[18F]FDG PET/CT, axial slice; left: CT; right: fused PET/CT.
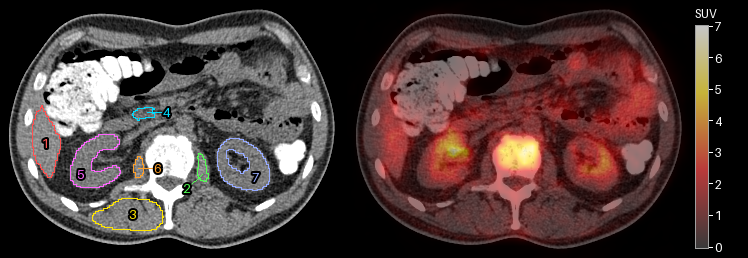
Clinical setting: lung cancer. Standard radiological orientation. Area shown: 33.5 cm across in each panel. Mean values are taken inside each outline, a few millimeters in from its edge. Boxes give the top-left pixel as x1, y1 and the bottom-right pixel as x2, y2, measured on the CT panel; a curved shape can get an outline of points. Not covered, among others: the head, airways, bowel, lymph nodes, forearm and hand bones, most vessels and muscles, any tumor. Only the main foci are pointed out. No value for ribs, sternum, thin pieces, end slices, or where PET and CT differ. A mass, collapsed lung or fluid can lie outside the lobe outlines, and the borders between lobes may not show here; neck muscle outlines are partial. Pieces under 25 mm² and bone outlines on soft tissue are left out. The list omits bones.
The slice passes through the abdomen.
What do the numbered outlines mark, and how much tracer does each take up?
1: liver, SUVmean 2.1
2: left psoas
3: right deep back muscles, SUVmean 0.7
4: pancreas
5: right kidney, SUVmean 2.4
6: right psoas
7: left kidney, SUVmean 2.2
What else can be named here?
Aorta: x1=175 y1=114 x2=194 y2=132; SUVmean 1.4
Inferior vena cava: x1=141 y1=121 x2=157 y2=129
Left deep back muscles: x1=175 y1=195 x2=243 y2=234; SUVmean 0.7
On PET there is increased uptake at x1=93 y1=137 x2=120 y2=157, in or next to the right kidney (peak SUV 6.5 in this picture).
There is a focus of increased uptake in the spine (peak SUV 6.4 in this picture), at x1=152 y1=140 x2=190 y2=167.